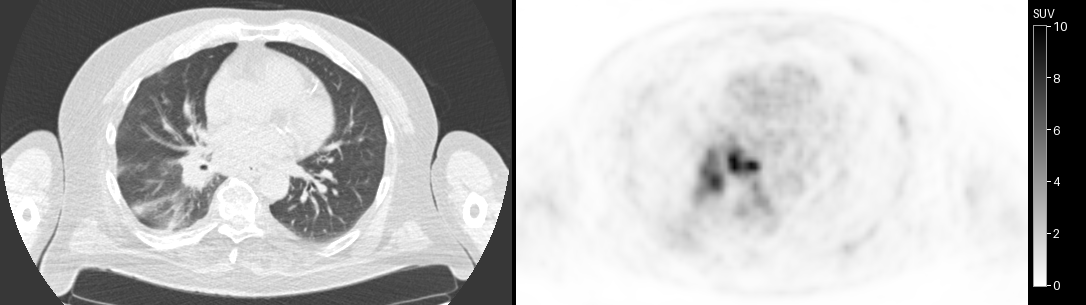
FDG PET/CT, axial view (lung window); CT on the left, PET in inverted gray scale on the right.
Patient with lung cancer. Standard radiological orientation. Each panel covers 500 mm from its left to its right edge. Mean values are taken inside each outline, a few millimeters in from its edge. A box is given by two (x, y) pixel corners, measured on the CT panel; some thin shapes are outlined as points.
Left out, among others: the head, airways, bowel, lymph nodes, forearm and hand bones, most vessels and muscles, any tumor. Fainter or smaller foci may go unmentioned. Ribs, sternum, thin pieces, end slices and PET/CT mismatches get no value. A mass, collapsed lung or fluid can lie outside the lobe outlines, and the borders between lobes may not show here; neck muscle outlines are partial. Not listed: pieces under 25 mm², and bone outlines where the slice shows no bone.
The slice passes through the chest.
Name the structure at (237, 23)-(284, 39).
Sternum.
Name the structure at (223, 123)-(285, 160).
Left atrium, SUVmean 2.0.
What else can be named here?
Left lower lobe: (269, 160)-(384, 244); SUVmean 0.6
Left deep back muscles: (241, 240)-(290, 268); SUVmean 0.5
Left ribs: outline (321, 41) (342, 55) (359, 72) (362, 79) (337, 65) (320, 45) and (385, 118)-(393, 142) and (377, 177)-(388, 207) and outline (357, 231) (356, 237) (344, 248) (328, 256) (318, 253) (334, 241)
Right ventricle: (255, 58)-(305, 103); SUVmean 1.7
Right lower lobe: (117, 140)-(225, 230); SUVmean 0.7
Aorta: (224, 80)-(265, 117) and (258, 169)-(288, 199); SUVmean 2.1
Myocardium: (284, 97)-(333, 142); SUVmean 1.2
Right deep back muscles: (188, 237)-(228, 264); SUVmean 0.6
Right humerus: (15, 197)-(38, 232); SUVmean 0.7
Left humerus: (463, 193)-(486, 228); SUVmean 0.4
Right middle lobe: (117, 58)-(219, 160); SUVmean 0.7
Right upper lobe: (189, 43)-(237, 67)
Right ribs: (172, 42)-(196, 59) and (123, 80)-(137, 102) and (106, 124)-(114, 143) and (107, 172)-(119, 203) and outline (217, 220) (217, 224) (198, 240) (174, 247) (155, 247) (137, 234) (170, 238)
Right atrium: (204, 72)-(227, 117); SUVmean 1.6
Left upper lobe: outline (268, 41) (285, 41) (319, 52) (364, 84) (376, 103) (384, 126) (384, 165) (342, 162) (318, 165) (303, 159) (313, 154) (334, 128) (331, 98) (307, 67) (287, 54) (268, 48) (264, 45); SUVmean 0.5
Vertebrae (parts of two levels): (218, 180)-(266, 242) and (230, 248)-(235, 262); SUVmean 2.6 away from the focus
An area of increased uptake lies in the chest, right of the midline, next to the right lower lobe and the right middle lobe, covering (180, 137)-(245, 199); peak SUV 9.7 in this picture. There is a focus of increased uptake in the spine (peak SUV 4.5 in this picture), at (238, 183)-(241, 190).